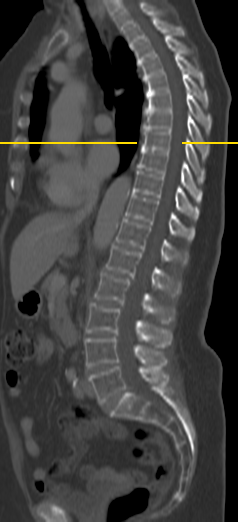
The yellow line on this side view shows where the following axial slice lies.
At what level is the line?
The line crosses the T8 vertebral body.
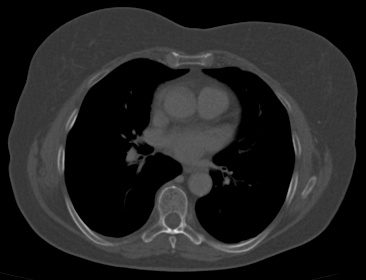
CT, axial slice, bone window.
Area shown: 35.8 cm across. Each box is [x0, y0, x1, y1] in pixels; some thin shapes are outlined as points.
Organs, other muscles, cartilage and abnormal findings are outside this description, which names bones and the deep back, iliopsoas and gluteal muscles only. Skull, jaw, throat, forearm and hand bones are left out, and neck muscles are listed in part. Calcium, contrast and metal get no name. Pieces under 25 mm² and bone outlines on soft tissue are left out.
Labeled structures:
Part of T7: [170, 236, 175, 247]
T8 vertebra: [142, 187, 199, 244]
Left 5th rib: [276, 93, 290, 110]
Left 6th rib: [293, 134, 299, 155]
Left 7th rib: [285, 173, 296, 204]
Left 8th rib: outline 267,230 266,235 255,246 241,252 217,249 202,241 199,236 202,234 207,240 217,244 238,245 256,238
Right 5th rib: [88, 73, 106, 86]
Right 6th rib: [65, 110, 76, 130]
Right 7th rib: [57, 147, 64, 173]
Right 8th rib: outline 66,199 72,204 82,223 94,235 105,241 118,244 100,244 91,240 77,226 68,209
Sternum: [174, 54, 208, 65]
Left scapula: [302, 177, 315, 196]
Left deep back muscles: [177, 238, 210, 257]
Right deep back muscles: [131, 236, 169, 254]